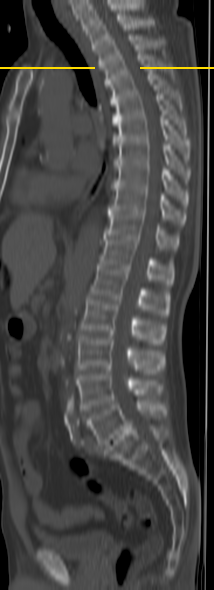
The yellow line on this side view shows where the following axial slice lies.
The slice is at T4.
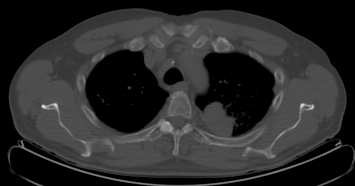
CT, axial slice, bone window.
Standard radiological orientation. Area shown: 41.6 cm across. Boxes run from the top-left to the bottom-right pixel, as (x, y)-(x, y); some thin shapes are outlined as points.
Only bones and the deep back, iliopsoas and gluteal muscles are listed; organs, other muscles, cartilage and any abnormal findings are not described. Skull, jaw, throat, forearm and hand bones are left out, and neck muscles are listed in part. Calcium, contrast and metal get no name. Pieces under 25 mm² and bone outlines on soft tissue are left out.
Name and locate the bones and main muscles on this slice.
T4 vertebra: (167, 93)-(191, 118) and outline (162, 125) (171, 126) (175, 130) (181, 130) (190, 126) (192, 128) (179, 137) (178, 152) (176, 154) (173, 153) (175, 146) (174, 137) (169, 131) (163, 131). The part of T5 is at (149, 129)-(161, 140) and (197, 137)-(203, 141) and (164, 122)-(170, 125). The left 2nd rib is at (249, 52)-(262, 62). Left 3rd rib: (275, 71)-(282, 83). The left 4th rib is at (272, 93)-(282, 110). Left 5th rib at (196, 129)-(263, 146). Right 1st rib at (123, 43)-(134, 51). The right 2nd rib is at (92, 54)-(103, 63). Right 3rd rib at (78, 76)-(84, 91). Right 4th rib: (83, 106)-(98, 126). The right 5th rib is at outline (158, 122) (157, 127) (145, 139) (120, 141) (123, 137) (143, 131). The sternum is at (161, 24)-(198, 37). Left clavicle at (192, 34)-(209, 47). The right clavicle is at (148, 33)-(164, 47). Left scapula: outline (301, 103) (312, 104) (313, 108) (304, 110) (297, 124) (276, 140) (272, 148) (275, 154) (273, 157) (253, 150) (243, 153) (248, 144) (254, 148) (268, 146) (281, 132) (292, 126) (298, 119). Right scapula at outline (54, 102) (58, 105) (61, 121) (73, 135) (81, 139) (105, 136) (111, 140) (113, 147) (105, 143) (92, 144) (89, 154) (83, 156) (83, 144) (60, 124) (57, 112) (42, 107) (42, 104). The left deep back muscles are at (180, 135)-(205, 155). Right deep back muscles: (146, 135)-(171, 154).